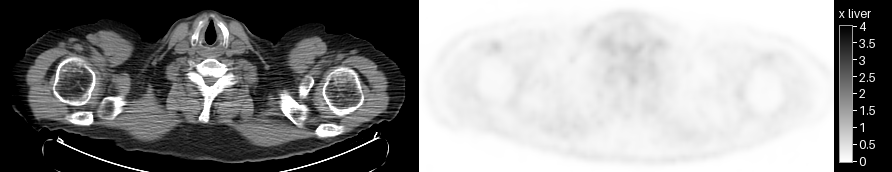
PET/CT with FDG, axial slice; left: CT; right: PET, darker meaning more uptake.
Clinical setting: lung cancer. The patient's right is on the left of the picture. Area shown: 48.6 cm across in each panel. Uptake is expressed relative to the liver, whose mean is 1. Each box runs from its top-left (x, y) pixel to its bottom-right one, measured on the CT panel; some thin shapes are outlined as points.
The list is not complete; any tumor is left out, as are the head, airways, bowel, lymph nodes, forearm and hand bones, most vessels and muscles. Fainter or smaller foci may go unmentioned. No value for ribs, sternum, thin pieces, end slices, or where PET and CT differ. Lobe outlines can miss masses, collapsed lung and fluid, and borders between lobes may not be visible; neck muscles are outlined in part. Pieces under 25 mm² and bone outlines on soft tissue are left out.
Lower neck.
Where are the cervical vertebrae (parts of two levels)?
At (189, 59) to (226, 75) and (216, 72) to (223, 76) and outline (188, 73) (199, 76) (208, 87) (224, 76) (231, 74) (237, 77) (236, 82) (224, 86) (213, 97) (206, 121) (199, 119) (204, 110) (204, 91) (196, 81) (188, 77).
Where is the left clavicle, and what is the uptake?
At (282, 96) to (308, 124); about 0.1 x liver.
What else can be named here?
Right clavicle: (98, 98) to (121, 117); about 0.2 x liver
Right humerus: (53, 58) to (95, 105); about 0.1 x liver
Right paraspinal muscles (part): (178, 89) to (200, 115); about 0.3 x liver
Left humerus: (323, 68) to (363, 115); about 0.1 x liver
Left scapula: (317, 123) to (343, 135) and (301, 81) to (312, 94); about 0.2 x liver
Right scapula: (68, 111) to (91, 124); about 0.2 x liver
Left paraspinal muscles (part): (214, 94) to (237, 119); about 0.4 x liver